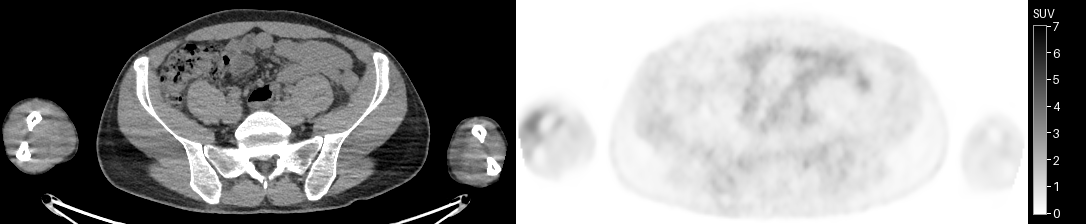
PET/CT with FDG, axial slice; CT on the left, PET in inverted gray scale on the right.
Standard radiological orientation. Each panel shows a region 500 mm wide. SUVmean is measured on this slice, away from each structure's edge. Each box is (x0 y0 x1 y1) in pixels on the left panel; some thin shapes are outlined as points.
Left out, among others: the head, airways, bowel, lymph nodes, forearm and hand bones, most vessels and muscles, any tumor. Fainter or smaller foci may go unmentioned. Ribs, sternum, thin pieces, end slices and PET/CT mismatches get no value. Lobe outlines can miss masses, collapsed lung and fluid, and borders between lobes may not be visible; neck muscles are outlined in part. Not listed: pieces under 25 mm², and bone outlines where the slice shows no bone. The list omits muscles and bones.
Pelvic level.
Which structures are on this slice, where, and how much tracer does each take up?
[{"structure": "right iliac artery", "location": "(228 87 240 101)"}, {"structure": "left iliac vein", "location": "(274 102 303 125)", "uptake": "mean SUV 1.6"}, {"structure": "right iliac vein", "location": "(223 102 240 123)", "uptake": "mean SUV 1.6"}]